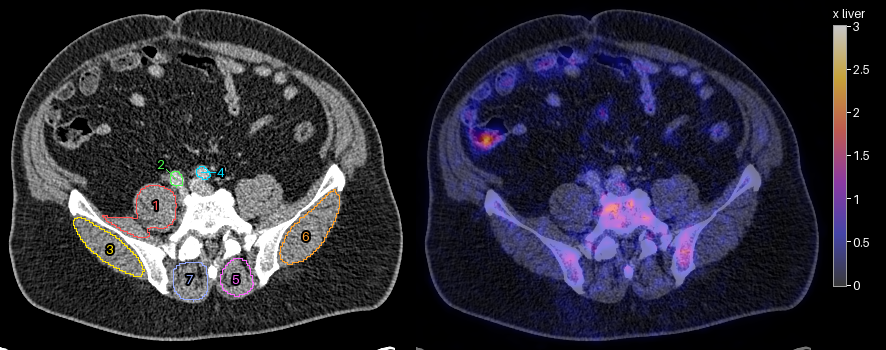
PET/CT with FDG, axial view; CT on the left, PET fused with CT on the right.
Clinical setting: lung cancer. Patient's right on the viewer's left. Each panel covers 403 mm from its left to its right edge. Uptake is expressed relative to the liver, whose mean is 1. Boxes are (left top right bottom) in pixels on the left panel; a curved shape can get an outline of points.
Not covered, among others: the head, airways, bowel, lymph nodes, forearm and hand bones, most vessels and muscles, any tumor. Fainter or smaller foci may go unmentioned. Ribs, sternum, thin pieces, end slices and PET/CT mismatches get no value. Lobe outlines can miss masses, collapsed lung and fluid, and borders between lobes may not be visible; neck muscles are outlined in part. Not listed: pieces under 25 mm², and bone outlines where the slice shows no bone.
The slice passes through the pelvis.
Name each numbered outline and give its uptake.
1: right iliopsoas muscle, about 0.3 x liver
2: right iliac artery
3: right gluteus medius, about 0.3 x liver
4: left common iliac artery
5: left paraspinal muscles, about 0.3 x liver
6: left gluteus medius, about 0.3 x liver
7: right paraspinal muscles, about 0.3 x liver
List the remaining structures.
Left common iliac vein: (190 178 212 193); about 0.7 x liver
Right common iliac vein: (179 188 187 201)
Left iliopsoas muscle: (236 175 304 224) and (307 177 321 194); about 0.4 x liver
Left iliac bone: outline 331,165 336,165 343,174 343,188 328,191 283,232 275,255 278,268 269,275 266,284 260,285 254,268 260,248 257,240 263,229 286,222 303,208 316,194; about 0.9 x liver
Right iliac bone: outline 73,189 105,222 159,249 166,269 167,293 151,284 139,254 119,234 84,214 71,213 68,202; about 0.8 x liver
Sacrum: (243 234 256 250) and (207 264 218 281) and (162 243 175 257) and (179 240 193 254) and (227 241 233 248)
Vertebra: (171 195 250 241) and (187 245 198 257) and (225 248 235 257); about 1.1 x liver